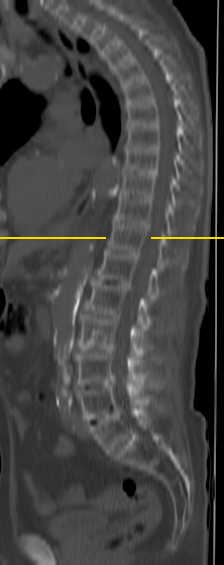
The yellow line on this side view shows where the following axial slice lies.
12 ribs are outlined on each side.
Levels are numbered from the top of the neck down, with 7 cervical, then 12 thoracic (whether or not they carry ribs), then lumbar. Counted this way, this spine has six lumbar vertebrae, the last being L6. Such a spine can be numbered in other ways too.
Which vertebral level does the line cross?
The line crosses the T12 vertebral body.
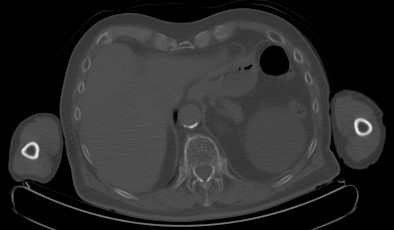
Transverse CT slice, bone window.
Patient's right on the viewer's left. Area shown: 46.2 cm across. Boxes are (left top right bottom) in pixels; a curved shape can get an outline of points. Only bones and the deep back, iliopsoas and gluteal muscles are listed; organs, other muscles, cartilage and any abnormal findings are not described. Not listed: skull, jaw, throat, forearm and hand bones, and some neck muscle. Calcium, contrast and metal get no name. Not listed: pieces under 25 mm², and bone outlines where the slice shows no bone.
The part of T11 is at (204 201 208 206). The T12 vertebra is at (184 135 222 191). Left 6th rib: (268 31 282 42). Left 7th rib: (293 49 302 62). The left 8th rib is at (305 72 311 84). Left 9th rib: (313 99 318 112). Left 10th rib: (308 139 316 156). Left 11th rib: (274 174 292 186). Left 12th rib at (220 160 227 173). Right 6th rib at (97 32 108 43). The right 7th rib is at (82 57 90 71). Right 8th rib at (78 81 83 92). Right 9th rib: (74 107 79 119). Right 10th rib at (81 145 91 163). Right 11th rib: (114 188 135 198). Right 12th rib: (174 168 186 186). Sternum at (171 41 193 49). The left humerus is at (354 117 372 136). The right humerus is at (21 141 39 159). Left deep back muscles: (212 184 262 204). Right deep back muscles: (150 189 201 207).